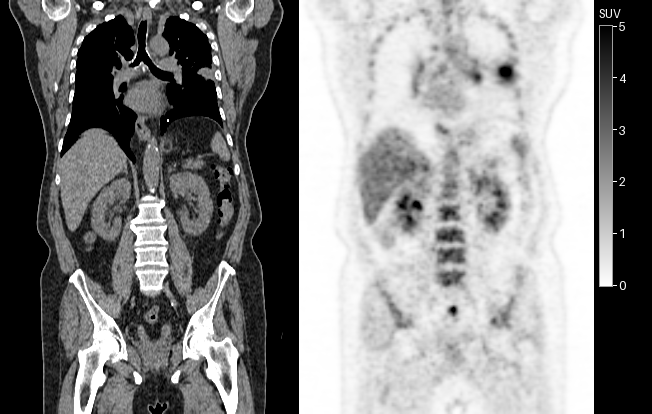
PET/CT with FDG, coronal view; CT on the left, PET in inverted gray scale on the right.
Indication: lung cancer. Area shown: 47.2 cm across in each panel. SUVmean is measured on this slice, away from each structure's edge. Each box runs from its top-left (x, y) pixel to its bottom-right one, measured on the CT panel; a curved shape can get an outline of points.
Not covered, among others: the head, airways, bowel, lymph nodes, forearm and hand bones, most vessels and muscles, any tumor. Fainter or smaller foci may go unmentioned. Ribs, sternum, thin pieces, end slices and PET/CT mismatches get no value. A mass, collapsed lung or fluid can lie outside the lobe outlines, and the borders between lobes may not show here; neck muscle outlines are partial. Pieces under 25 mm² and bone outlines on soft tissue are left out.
The plane lies in the middle of the trunk.
Left adrenal gland: (167, 165) to (175, 171). Right adrenal gland at (121, 165) to (126, 173). The left kidney is at (170, 172) to (212, 233), SUVmean 2.5, similar to the liver. Right kidney (91, 178) to (129, 241): SUVmean 2.3, similar to the liver. The liver is at (59, 129) to (126, 231), SUVmean 2.4. The left lower lobe is at (160, 90) to (221, 130), SUVmean 0.5, well below the liver. The right lower lobe is at (61, 97) to (135, 160), SUVmean 0.4, well below the liver. Right middle lobe, (73, 84) to (114, 106), SUVmean 0.4, well below the liver. Left upper lobe, (163, 17) to (216, 100), SUVmean 0.6, well below the liver. The right upper lobe is at (74, 17) to (133, 93), SUVmean 0.4, well below the liver. The pancreas is at (182, 159) to (202, 169), SUVmean 1.9, below the liver. Spleen, (210, 133) to (229, 160), SUVmean 2.1, similar to the liver. The stomach is at (164, 135) to (173, 151). Right thyroid lobe at (137, 11) to (139, 18). Left atrium, (127, 82) to (157, 111), SUVmean 1.7, below the liver. Aorta (143, 140) to (159, 190) and (149, 37) to (168, 53): SUVmean 1.9, below the liver. Left iliac vein at outline (163, 283) (167, 285) (171, 290) (171, 293) (175, 296) (176, 302) (178, 303) (176, 306) (164, 293) (162, 289). Portal and splenic vein: (181, 159) to (190, 162). Pulmonary artery, (115, 69) to (136, 85) and (158, 58) to (175, 70), SUVmean 1.7, below the liver. Left gluteus medius (226, 275) to (241, 332): SUVmean 0.8. The right gluteus medius is at (60, 285) to (77, 347), SUVmean 1.0. Left gluteus minimus, (214, 294) to (226, 336), SUVmean 0.9. Right gluteus minimus, (76, 294) to (90, 340), SUVmean 1.0. Left iliopsoas, outline (166, 212) (171, 215) (189, 257) (190, 291) (194, 292) (197, 288) (203, 287) (212, 272) (217, 270) (217, 286) (203, 306) (194, 312) (188, 310) (183, 294) (172, 282) (169, 256) (170, 240) (166, 231) (168, 224) (165, 216), SUVmean 0.7. The right iliopsoas is at outline (125, 221) (131, 230) (132, 236) (132, 278) (126, 290) (126, 295) (119, 305) (117, 314) (109, 316) (92, 297) (87, 287) (87, 277) (94, 281) (106, 294) (112, 293) (113, 260) (118, 250), SUVmean 0.9. Left ilium and acetabulum, outline (221, 260) (225, 260) (234, 270) (234, 274) (228, 275) (218, 294) (211, 318) (212, 332) (211, 334) (198, 334) (195, 336) (190, 341) (190, 347) (195, 352) (196, 357) (185, 357) (183, 359) (183, 339) (188, 322) (194, 313) (212, 297) (218, 286), SUVmean 1.7. Left inferior pubic (ischiopubic) ramus: (171, 369) to (179, 383). The right ilium and acetabulum are at outline (75, 270) (81, 270) (88, 293) (98, 306) (114, 320) (125, 343) (126, 359) (122, 357) (115, 359) (120, 348) (112, 340) (93, 336) (94, 324) (87, 305) (79, 290) (72, 282) (68, 282) (69, 277), SUVmean 1.5. Right inferior pubic (ischiopubic) ramus at (133, 371) to (141, 383). Left clavicle at (193, 2) to (201, 8). The right clavicle is at (93, 2) to (102, 10). Left femur (190, 332) to (237, 413): SUVmean 0.7. The right femur is at (74, 335) to (118, 413), SUVmean 0.8. Left humerus, (226, 0) to (253, 21), SUVmean 0.4. The right humerus is at (42, 0) to (70, 20), SUVmean 0.4. Right scapula: (55, 84) to (56, 89). Vertebrae (parts of six levels) (149, 2) to (156, 5) and (144, 195) to (152, 199) and (135, 204) to (162, 222) and (130, 225) to (166, 244) and (134, 247) to (167, 265) and (136, 270) to (166, 289): SUVmean 3.3. The right ribs are at (105, 15) to (114, 21) and (85, 26) to (95, 31) and (77, 37) to (83, 44) and (71, 49) to (76, 55) and (71, 60) to (74, 68) and (69, 73) to (73, 81) and (68, 90) to (73, 102) and (65, 114) to (70, 126) and (59, 139) to (62, 151) and (55, 174) to (58, 183). Left ribs at (180, 15) to (187, 20) and (196, 24) to (204, 29) and (207, 34) to (213, 38) and (211, 43) to (217, 50) and (213, 56) to (218, 65) and (215, 71) to (220, 80) and (216, 88) to (220, 98) and (219, 109) to (225, 119) and (227, 135) to (232, 145) and (235, 165) to (239, 173).
On PET there is increased uptake at (198, 191) to (200, 194) and (200, 204) to (203, 205), in or next to the left kidney (highest among them: peak SUV 4.3 in this picture). Increased uptake in or close to the right kidney lies at (99, 197) to (108, 209), (107, 215) to (112, 224) and (113, 200) to (121, 209); highest among them: peak above SUV 5, the top of the scale.
There is a focus of increased uptake in the left lung field, in or next to the left upper lobe (peak above SUV 5, the top of the scale), at (199, 66) to (214, 80). Focal uptake in the chest, left of the midline, next to the left upper lobe, at (175, 75) to (179, 80): peak SUV 4.3 in this picture.
There is increased uptake outside the named organs at (151, 307) to (156, 314) (peak above SUV 5, the top of the scale).